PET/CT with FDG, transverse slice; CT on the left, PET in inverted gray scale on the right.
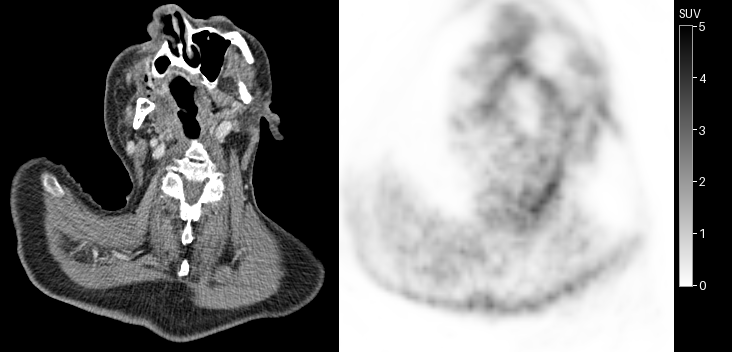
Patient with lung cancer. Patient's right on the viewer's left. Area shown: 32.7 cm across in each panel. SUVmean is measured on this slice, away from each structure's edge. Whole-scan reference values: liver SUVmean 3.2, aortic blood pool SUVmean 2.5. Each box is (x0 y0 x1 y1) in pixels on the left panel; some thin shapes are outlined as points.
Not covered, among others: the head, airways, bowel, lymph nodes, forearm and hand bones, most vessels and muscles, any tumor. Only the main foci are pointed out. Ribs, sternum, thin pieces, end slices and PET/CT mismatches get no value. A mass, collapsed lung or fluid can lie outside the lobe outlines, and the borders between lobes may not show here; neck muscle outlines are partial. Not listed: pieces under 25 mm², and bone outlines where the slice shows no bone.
Level of the middle cervical spine.
Left deep back muscles (part) (192 215 224 280): SUVmean 0.8. The right deep back muscles (part) are at (149 209 176 270), SUVmean 1.1. Right clavicle: (45 181 62 193). Vertebrae (parts of six levels) (186 142 207 159) and (171 158 222 179) and (162 172 182 194) and (203 178 222 199) and (182 200 199 220) and (182 223 191 243) and (179 261 188 276): SUVmean 1.7.